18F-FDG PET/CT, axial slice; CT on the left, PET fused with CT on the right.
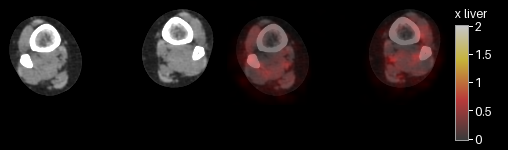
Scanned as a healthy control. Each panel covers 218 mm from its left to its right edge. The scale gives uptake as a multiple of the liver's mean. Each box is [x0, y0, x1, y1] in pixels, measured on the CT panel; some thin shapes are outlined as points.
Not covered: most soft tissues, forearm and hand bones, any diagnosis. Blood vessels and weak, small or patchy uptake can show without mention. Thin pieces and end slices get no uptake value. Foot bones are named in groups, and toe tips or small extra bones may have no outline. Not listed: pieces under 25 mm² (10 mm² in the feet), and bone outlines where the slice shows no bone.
Lower legs.
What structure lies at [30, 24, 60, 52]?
Right tibia, mean uptake 0.1 times the liver's.
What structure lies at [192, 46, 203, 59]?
Left fibula.
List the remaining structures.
Right fibula: [20, 54, 32, 67]
Left tibia: [162, 17, 192, 44]; mean uptake 0.1 times the liver's